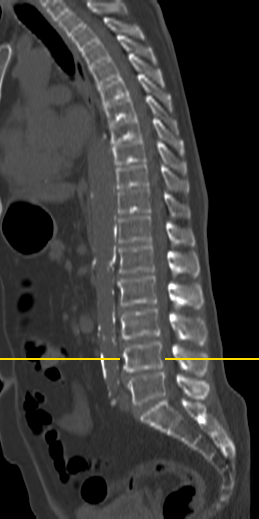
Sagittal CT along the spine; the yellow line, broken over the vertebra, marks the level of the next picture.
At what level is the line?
The line runs through the body of L4.
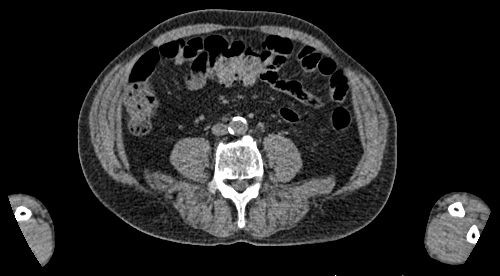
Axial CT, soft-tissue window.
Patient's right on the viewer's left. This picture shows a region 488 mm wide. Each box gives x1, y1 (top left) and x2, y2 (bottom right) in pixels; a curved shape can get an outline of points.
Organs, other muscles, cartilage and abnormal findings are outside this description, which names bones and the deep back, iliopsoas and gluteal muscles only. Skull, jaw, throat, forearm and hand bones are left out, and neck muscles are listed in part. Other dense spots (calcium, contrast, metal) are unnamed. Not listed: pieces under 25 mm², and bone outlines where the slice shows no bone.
| Structure | Location |
|---|---|
| L4 vertebra | x1=210 y1=137 x2=263 y2=227 |
| left deep back muscles | x1=248 y1=193 x2=306 y2=235 |
| right deep back muscles | x1=177 y1=193 x2=235 y2=233 |
| left psoas | x1=265 y1=134 x2=299 y2=179 |
| right psoas | x1=173 y1=139 x2=209 y2=178 |